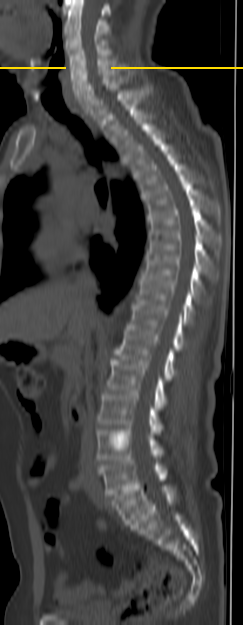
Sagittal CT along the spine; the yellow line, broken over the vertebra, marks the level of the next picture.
The line runs through the body of C5.
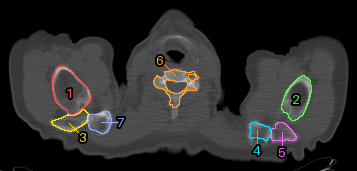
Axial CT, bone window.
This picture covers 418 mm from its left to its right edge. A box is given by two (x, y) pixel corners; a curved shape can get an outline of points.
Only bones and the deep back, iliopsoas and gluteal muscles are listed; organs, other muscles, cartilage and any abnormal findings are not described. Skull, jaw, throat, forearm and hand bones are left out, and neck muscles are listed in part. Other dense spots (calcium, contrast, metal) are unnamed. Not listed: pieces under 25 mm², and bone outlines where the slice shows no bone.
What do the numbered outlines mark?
1: right humerus
2: left humerus
3: right scapula
4: left clavicle
5: left scapula
6: C5 vertebra
7: right clavicle
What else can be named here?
Part of C6: (171, 108)-(177, 118) and (194, 80)-(198, 88)
Left deep back muscles (part): (184, 112)-(190, 119)